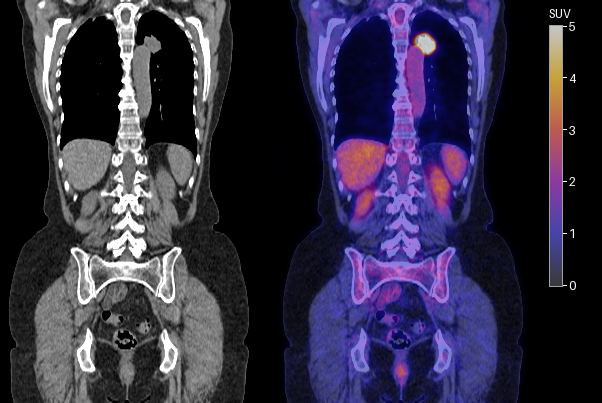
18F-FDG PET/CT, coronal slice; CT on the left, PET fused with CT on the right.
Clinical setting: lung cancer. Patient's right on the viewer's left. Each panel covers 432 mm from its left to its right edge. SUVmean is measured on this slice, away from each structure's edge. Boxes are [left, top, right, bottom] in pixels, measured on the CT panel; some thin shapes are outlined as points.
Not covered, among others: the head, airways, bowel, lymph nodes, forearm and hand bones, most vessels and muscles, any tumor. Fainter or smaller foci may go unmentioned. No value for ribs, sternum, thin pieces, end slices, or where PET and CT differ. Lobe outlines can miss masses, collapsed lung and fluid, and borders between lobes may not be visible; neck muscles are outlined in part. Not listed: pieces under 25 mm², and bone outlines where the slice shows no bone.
The plane lies in the back part of the trunk.
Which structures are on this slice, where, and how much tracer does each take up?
On this slice:
Left kidney: [156, 169, 176, 200]; SUVmean 2.9
Right kidney: [81, 191, 97, 215]
Liver: [62, 139, 111, 190]; SUVmean 2.6
Left lower lobe: [144, 60, 195, 155]; SUVmean 0.5
Right lower lobe: [60, 64, 122, 147]; SUVmean 0.5
Left upper lobe: [136, 11, 193, 83]; SUVmean 0.4
Right upper lobe: [60, 17, 121, 83]; SUVmean 0.4
Spleen: [166, 144, 191, 185]; SUVmean 2.4
Aorta: [132, 45, 151, 119]; SUVmean 1.8
Left deep back muscles: [140, 217, 164, 243]; SUVmean 0.9
Right deep back muscles: [95, 214, 115, 245] and [105, 0, 115, 3]
Left gluteus maximus: [185, 277, 221, 400]; SUVmean 0.8
Right gluteus maximus: [35, 277, 72, 402]; SUVmean 0.7
Left gluteus medius: [175, 255, 188, 301]; SUVmean 0.7
Right gluteus medius: [64, 255, 77, 303]; SUVmean 0.9
Left ilium: [158, 247, 180, 303]; SUVmean 1.7
Left hip bone: [159, 328, 176, 372]; SUVmean 1.2
Right ilium: [70, 247, 92, 303]; SUVmean 1.7
Right hip bone: [77, 328, 94, 372]; SUVmean 1.1
Sacrum: [88, 255, 161, 295]; SUVmean 1.6
Right humerus: [38, 0, 44, 6]
Left scapula: outline 186,17 198,17 202,35 207,37 209,83 204,98 205,75 202,47 195,26 192,23 188,23; SUVmean 1.0
Right scapula: outline 56,17 66,17 69,19 69,23 59,26 50,54 47,69 47,89 52,105 50,110 43,91 44,52 45,37 47,34 48,36 51,35; SUVmean 1.1
Vertebrae (parts of 17 levels): outline 142,0 146,0 147,3 146,5 139,6 135,14 134,12 131,14 130,9 125,5 119,12 114,12 114,7 118,4 133,4 136,6 and [114, 13, 135, 29] and [119, 30, 133, 42] and [119, 41, 133, 51] and [120, 54, 130, 68] and [124, 77, 129, 80] and [120, 81, 131, 93] and [121, 94, 135, 106] and [120, 107, 138, 119] and [120, 120, 139, 136] and [118, 137, 141, 151] and [116, 154, 123, 164] and [133, 154, 139, 164] and [114, 171, 121, 181] and [135, 171, 144, 181] and outline 118,184 121,195 126,193 135,195 137,184 144,191 149,191 150,196 137,197 138,213 134,213 129,201 125,202 123,211 118,213 119,197 101,194 103,189 111,191 and [112, 202, 116, 213] and [140, 204, 143, 213] and [115, 212, 139, 231] and [111, 225, 113, 228] and [140, 225, 143, 231] and [112, 231, 141, 248] and [129, 240, 146, 254] and [107, 242, 111, 248] and [113, 247, 124, 254]; SUVmean 1.6
Right ribs: [107, 15, 111, 16] and [67, 28, 75, 38] and [60, 47, 64, 53] and [57, 58, 61, 66] and [56, 71, 59, 78] and [56, 82, 59, 91] and [58, 97, 61, 106] and [60, 112, 63, 123] and [57, 135, 59, 145] and [112, 156, 115, 164] and [59, 159, 61, 168] and [65, 180, 67, 190] and [73, 195, 75, 200]
Left ribs: [156, 7, 165, 12] and [136, 15, 139, 18] and [175, 19, 183, 27] and [185, 30, 190, 38] and [191, 45, 195, 53] and [194, 58, 196, 65] and [194, 71, 197, 80] and [194, 86, 196, 95] and [192, 107, 195, 115] and [195, 129, 198, 140] and [196, 156, 199, 164] and [142, 157, 146, 164] and [189, 176, 193, 186]
A focus of increased uptake lies in the left lung field, in or next to the left upper lobe, at [140, 34, 161, 53]; peak above SUV 5, the top of the scale.